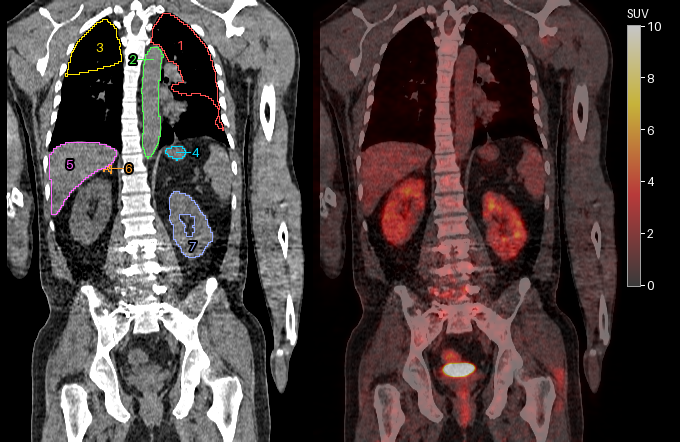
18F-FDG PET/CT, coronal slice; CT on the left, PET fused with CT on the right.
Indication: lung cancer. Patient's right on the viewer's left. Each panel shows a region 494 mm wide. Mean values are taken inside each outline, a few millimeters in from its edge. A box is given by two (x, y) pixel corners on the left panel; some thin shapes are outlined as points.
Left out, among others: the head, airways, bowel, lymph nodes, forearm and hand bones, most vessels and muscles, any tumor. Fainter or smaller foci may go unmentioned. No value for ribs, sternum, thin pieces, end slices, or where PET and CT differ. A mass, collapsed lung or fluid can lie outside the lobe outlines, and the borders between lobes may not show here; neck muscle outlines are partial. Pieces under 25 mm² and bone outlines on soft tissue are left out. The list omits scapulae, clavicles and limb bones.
The plane lies in the back part of the trunk.
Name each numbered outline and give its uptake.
1: upper lobe of the left lung, mean SUV 0.4, well below the liver
2: aorta, mean SUV 1.3, below the liver
3: upper lobe of the right lung, mean SUV 0.4, well below the liver
4: stomach with its contents, mean SUV 1.4, below the liver
5: liver, mean SUV 1.8
6: right adrenal
7: left kidney, mean SUV 3.3, above the liver
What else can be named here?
Left adrenal: (165, 178)-(169, 183)
Right kidney: (68, 178)-(111, 242); mean SUV 3.2, above the liver
Lower lobe of the left lung: (159, 90)-(227, 145) and (161, 71)-(163, 78); mean SUV 0.3, well below the liver
Lower lobe of the right lung: (49, 62)-(122, 151); mean SUV 0.6, well below the liver
Spleen: (203, 144)-(231, 198); mean SUV 1.5, below the liver
Heart muscle: (172, 105)-(181, 111)
Pulmonary artery: (164, 66)-(175, 74); mean SUV 1.3, below the liver
Left paraspinal muscles: (142, 0)-(152, 5)
Right paraspinal muscles: (112, 0)-(130, 10); mean SUV 0.5
Right gluteus maximus: (51, 356)-(53, 364)
Left gluteus medius: (206, 288)-(249, 370); mean SUV 0.7
Right gluteus medius: (49, 292)-(90, 389); mean SUV 0.7
Left gluteus minimus: outline (202, 328) (205, 328) (205, 334) (210, 341) (210, 345) (226, 370) (219, 370) (209, 357) (205, 346) (201, 342); mean SUV 0.7
Right gluteus minimus: (82, 356)-(91, 375) and (92, 341)-(94, 349)
Left psoas muscle: (154, 215)-(179, 284); mean SUV 0.7
Left iliacus muscle: (182, 294)-(201, 310); mean SUV 0.7
Right psoas muscle: (106, 215)-(122, 274); mean SUV 0.8
Left pelvic bone: outline (209, 277) (215, 279) (216, 287) (213, 288) (213, 295) (202, 316) (197, 320) (196, 326) (197, 342) (208, 360) (208, 366) (194, 388) (193, 402) (190, 409) (181, 419) (177, 419) (172, 412) (181, 396) (182, 365) (184, 354) (186, 353) (186, 346) (179, 340) (181, 317) (186, 315) (189, 318) (193, 318) (200, 312) (205, 302) (205, 285); mean SUV 1.1
Right pelvic bone: outline (84, 285) (92, 287) (101, 308) (106, 309) (106, 314) (108, 315) (108, 323) (110, 324) (114, 343) (108, 350) (108, 359) (111, 361) (116, 378) (119, 402) (128, 414) (127, 420) (124, 422) (107, 413) (104, 404) (104, 391) (96, 385) (90, 375) (93, 360) (95, 359) (98, 333) (89, 310) (87, 298) (81, 291) (81, 287); mean SUV 1.1
Sacrum: (109, 300)-(181, 342); mean SUV 1.8
Vertebrae (parts of 17 levels): (130, 0)-(139, 10) and (114, 6)-(121, 14) and (136, 6)-(155, 20) and (123, 11)-(133, 21) and (123, 21)-(146, 38) and (125, 41)-(143, 55) and (123, 56)-(141, 70) and (123, 71)-(138, 85) and (122, 86)-(136, 100) and (121, 103)-(136, 117) and (121, 120)-(138, 134) and (121, 137)-(141, 153) and (121, 154)-(145, 171) and (122, 174)-(149, 192) and (121, 195)-(152, 214) and (122, 215)-(155, 237) and (126, 240)-(155, 257) and (144, 262)-(159, 272) and (122, 264)-(135, 274) and (146, 275)-(152, 278) and (153, 285)-(166, 293) and (114, 287)-(135, 293) and (149, 296)-(152, 299); mean SUV 1.8
Right ribs: outline (107, 7) (110, 7) (111, 12) (98, 18) (87, 29) (84, 29) (80, 33) (80, 30) (85, 22) (89, 21) (96, 15) (99, 15) (101, 11) and (114, 21)-(119, 27) and (121, 37)-(125, 46) and (67, 45)-(73, 53) and (60, 64)-(66, 76) and (56, 81)-(60, 91) and (53, 96)-(60, 108) and (51, 112)-(56, 123) and (46, 131)-(50, 145) and (43, 155)-(47, 171) and (45, 184)-(48, 199) and (49, 221)-(52, 229)
Left ribs: (156, 6)-(163, 12) and (191, 24)-(203, 35) and (147, 24)-(151, 29) and (147, 39)-(148, 44) and (208, 45)-(214, 55) and (214, 66)-(219, 74) and (217, 81)-(223, 93) and (219, 97)-(224, 109) and (220, 114)-(228, 126) and (227, 135)-(233, 147) and (232, 161)-(236, 173) and (232, 195)-(235, 207)
On PET there is increased uptake at (175, 199)-(188, 211), (199, 215)-(208, 227) and (201, 230)-(208, 239), in or next to the left kidney (highest among them: SUV up to 5.6 here). On PET there is increased uptake at (71, 212)-(78, 218), (76, 202)-(81, 205) and (89, 187)-(99, 196), in or next to the right kidney (highest among them: SUV up to 5.1 here).
Focal uptake in the pelvis, near the midline, next to the spine, at (150, 288)-(152, 291): SUV up to 4.7 here. Uptake next to a vertebra can come from degenerative change or muscle, though infection, inflammation or a tumor can look alike.
Further areas of uptake in the abdomen or pelvis: (128, 361)-(162, 377) and (133, 354)-(139, 359); highest among them: peak above the display maximum of SUV 10.